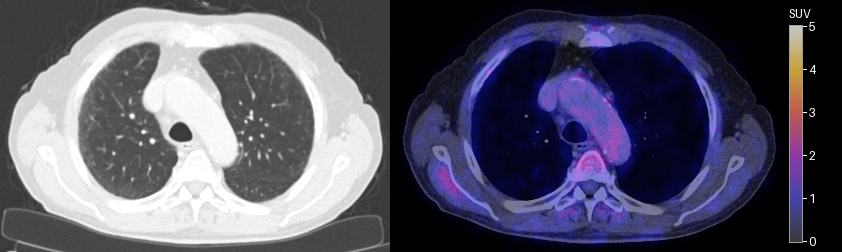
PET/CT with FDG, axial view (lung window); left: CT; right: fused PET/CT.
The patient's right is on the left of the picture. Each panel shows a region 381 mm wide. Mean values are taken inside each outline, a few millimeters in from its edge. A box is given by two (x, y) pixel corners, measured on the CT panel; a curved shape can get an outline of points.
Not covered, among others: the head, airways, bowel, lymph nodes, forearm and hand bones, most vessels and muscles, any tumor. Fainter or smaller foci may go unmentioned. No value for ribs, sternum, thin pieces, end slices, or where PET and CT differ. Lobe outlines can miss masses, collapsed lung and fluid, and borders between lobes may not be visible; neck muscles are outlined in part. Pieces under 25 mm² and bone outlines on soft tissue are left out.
Thoracic level.
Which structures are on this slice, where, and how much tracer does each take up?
Structures:
Lower lobe of the left lung: (224, 175)-(293, 201); mean SUV 0.3
Upper lobe of the left lung: (199, 44)-(313, 181); mean SUV 0.3
Upper lobe of the right lung: (77, 42)-(176, 198); mean SUV 0.3
Aorta: (165, 78)-(235, 163); mean SUV 1.3
Left paraspinal muscles: (201, 205)-(230, 224); mean SUV 1.1
Right paraspinal muscles: (159, 204)-(190, 224); mean SUV 1.1
Left scapula: outline (339, 156) (348, 158) (348, 164) (334, 174) (329, 187) (318, 199) (291, 215) (282, 225) (289, 213) (307, 205) (328, 185) (334, 162)
Right scapula: outline (42, 146) (49, 146) (53, 150) (61, 181) (80, 199) (93, 204) (103, 218) (100, 218) (90, 206) (78, 200) (60, 183) (54, 165) (39, 152)
Sternum: (186, 29)-(217, 46)
Vertebrae (parts of two levels): (179, 150)-(215, 181) and (161, 187)-(190, 209) and (201, 187)-(227, 210) and (191, 199)-(206, 218); mean SUV 1.6
Right ribs: outline (108, 51) (110, 51) (109, 57) (90, 79) (86, 89) (77, 95) (77, 87) (82, 78) and (71, 141)-(89, 183) and outline (175, 173) (180, 181) (178, 188) (158, 206) (136, 210) (119, 210) (111, 206) (111, 202) (140, 201) (158, 193) (171, 183)
Left ribs: outline (302, 73) (305, 78) (309, 79) (320, 102) (321, 126) (318, 137) (316, 137) (313, 102) (308, 94) and (287, 168)-(313, 200) and outline (217, 176) (220, 186) (227, 193) (248, 204) (263, 207) (266, 212) (257, 214) (232, 209) (213, 188)